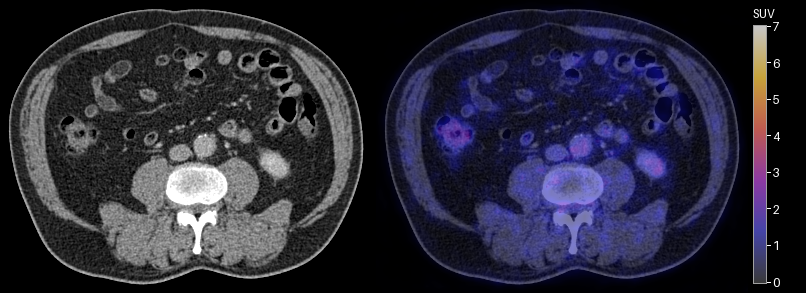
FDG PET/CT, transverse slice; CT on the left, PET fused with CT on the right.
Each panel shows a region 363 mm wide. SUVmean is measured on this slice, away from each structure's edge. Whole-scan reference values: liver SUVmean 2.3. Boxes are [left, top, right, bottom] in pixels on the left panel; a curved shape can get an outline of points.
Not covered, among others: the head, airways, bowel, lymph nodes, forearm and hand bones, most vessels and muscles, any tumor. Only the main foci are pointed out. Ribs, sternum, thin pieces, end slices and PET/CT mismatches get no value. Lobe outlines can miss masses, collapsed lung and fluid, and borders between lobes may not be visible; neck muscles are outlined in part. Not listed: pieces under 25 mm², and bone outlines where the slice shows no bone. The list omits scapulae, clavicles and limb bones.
Abdominal level.
[{"structure": "left kidney", "location": "[261, 152, 288, 177]", "uptake": "mean SUV 1.7, below the liver"}, {"structure": "aorta", "location": "[193, 135, 215, 155]", "uptake": "mean SUV 1.7, below the liver"}, {"structure": "IVC", "location": "[169, 144, 191, 160]", "uptake": "mean SUV 1.4, below the liver"}, {"structure": "left paraspinal muscles", "location": "[204, 219, 280, 261]", "uptake": "mean SUV 0.8"}, {"structure": "right paraspinal muscles", "location": "[118, 226, 191, 266]", "uptake": "mean SUV 0.7"}, {"structure": "left psoas muscle", "location": "[224, 159, 255, 206]", "uptake": "mean SUV 1.0"}, {"structure": "right psoas muscle", "location": "[133, 159, 166, 211]", "uptake": "mean SUV 1.1"}, {"structure": "vertebrae (parts of two levels)", "location": "[167, 169, 226, 203] and outline 207,212 212,213 215,221 214,223 206,221 203,224 200,230 200,251 193,252 195,230 189,223 183,225 181,218 184,213 188,213 197,222 and [176, 212, 182, 223]"}]